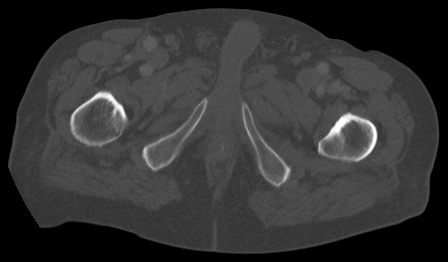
Axial CT, bone window.
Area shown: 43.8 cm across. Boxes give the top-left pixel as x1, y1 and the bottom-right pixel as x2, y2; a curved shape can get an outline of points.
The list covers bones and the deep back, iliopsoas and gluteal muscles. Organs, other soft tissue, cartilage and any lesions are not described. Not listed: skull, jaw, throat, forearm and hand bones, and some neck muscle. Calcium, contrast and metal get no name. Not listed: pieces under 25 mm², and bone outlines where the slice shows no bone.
Pelvis.
The left ischiopubic ramus and ischium are at outline 241,101 248,106 260,136 289,168 288,179 279,187 264,179 258,168 255,151 244,128. Right ischiopubic ramus and ischium at outline 204,98 208,100 205,111 183,141 179,153 168,165 153,171 143,159 144,146 172,134 189,119. Left femur: x1=318 y1=112 x2=377 y2=162. The right femur is at x1=69 y1=90 x2=128 y2=146. Left gluteus maximus at x1=253 y1=175 x2=389 y2=225. Right gluteus maximus at x1=50 y1=155 x2=177 y2=207. The left iliopsoas muscle is at x1=327 y1=104 x2=342 y2=117. The right iliopsoas muscle is at x1=109 y1=77 x2=129 y2=97.